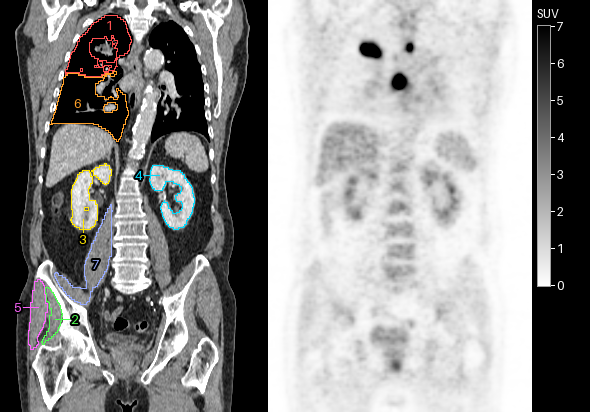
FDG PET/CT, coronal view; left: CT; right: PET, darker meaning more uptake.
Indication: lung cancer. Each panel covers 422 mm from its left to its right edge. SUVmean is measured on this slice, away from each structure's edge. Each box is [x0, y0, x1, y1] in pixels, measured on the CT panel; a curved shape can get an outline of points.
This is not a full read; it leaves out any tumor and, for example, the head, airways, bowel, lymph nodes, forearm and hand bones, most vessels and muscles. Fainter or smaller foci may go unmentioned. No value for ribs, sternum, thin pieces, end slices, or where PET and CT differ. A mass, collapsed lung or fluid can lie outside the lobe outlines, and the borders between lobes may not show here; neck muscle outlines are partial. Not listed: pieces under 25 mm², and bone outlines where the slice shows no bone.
The plane lies in the middle of the trunk.
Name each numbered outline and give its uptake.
1: right upper lobe, SUVmean 0.7
2: right gluteus minimus, SUVmean 0.7
3: right kidney, SUVmean 2.1
4: left kidney, SUVmean 2.2
5: right gluteus medius, SUVmean 1.1
6: right lower lobe, SUVmean 0.7
7: right iliopsoas, SUVmean 0.7
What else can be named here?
Right adrenal gland: [103, 152, 111, 160]
Urinary bladder: [107, 333, 119, 342]
Liver: [46, 124, 112, 186]; SUVmean 2.3
Left lower lobe: [151, 75, 208, 141] and [166, 99, 169, 102]; SUVmean 0.5
Left upper lobe: [149, 21, 200, 80]; SUVmean 0.8
Spleen: [165, 133, 207, 171]; SUVmean 1.8
Aorta: [129, 86, 156, 158] and [143, 51, 162, 72]; SUVmean 1.4
Pulmonary artery: [159, 71, 174, 93]; SUVmean 1.6
Left gluteus medius: [194, 268, 219, 334]; SUVmean 0.9
Left gluteus minimus: [183, 290, 198, 336]; SUVmean 0.9
Left psoas: [144, 199, 168, 284]; SUVmean 0.6
Left iliopsoas: [166, 268, 191, 295]; SUVmean 0.6
Left ilium, acetabulum and ischium: outline 197,255 203,255 208,265 205,265 195,275 184,296 182,315 186,326 186,342 144,385 140,381 141,373 148,369 154,360 166,323 163,300 176,294 187,284 195,269; SUVmean 1.1
Right ilium and acetabulum: outline 44,260 50,260 52,276 65,295 85,309 85,319 90,333 90,340 95,348 99,364 82,360 80,356 84,353 84,346 73,336 63,336 60,330 63,323 61,305 49,285 46,284 46,281 37,276 37,270; SUVmean 1.2
Right inferior pubic (ischiopubic) ramus and ischium: [103, 371, 113, 385]
Sacrum: [115, 285, 145, 293]; SUVmean 1.5
Left clavicle: [180, 2, 190, 10]
Right clavicle: [84, 0, 95, 5]
Left femur: [182, 337, 217, 392]; SUVmean 0.6
Right femur: [32, 333, 84, 409]; SUVmean 0.6
Left humerus: [211, 0, 231, 18]; SUVmean 0.4
Right humerus: [41, 0, 59, 16]; SUVmean 0.4
Left scapula: outline 191,2 196,2 201,11 209,7 219,19 222,19 215,37 221,67 220,104 217,117 214,115 214,110 218,100 218,77 213,57 212,36 201,11 194,12 191,10; SUVmean 0.9
Right scapula: [47, 0, 81, 40]; SUVmean 1.1
Vertebrae (parts of 10 levels): [126, 0, 133, 1] and [148, 0, 156, 3] and [117, 0, 164, 18] and [130, 19, 147, 33] and [136, 34, 141, 40] and [124, 169, 132, 173] and [118, 178, 139, 194] and [115, 199, 144, 216] and [113, 221, 147, 239] and [113, 243, 147, 261] and [112, 264, 148, 282]; SUVmean 2.3
Right ribs: [125, 15, 129, 21] and [84, 19, 92, 25] and [73, 36, 78, 42] and [65, 52, 69, 61] and [59, 71, 62, 80] and [53, 88, 58, 96] and [51, 103, 55, 111] and [45, 122, 48, 132] and [41, 148, 44, 156] and [39, 176, 41, 181]
Left ribs: [166, 7, 170, 12] and [150, 17, 154, 23] and [185, 26, 192, 35] and [195, 45, 200, 53] and [201, 66, 205, 74] and [204, 84, 208, 93] and [204, 97, 209, 106] and [205, 110, 209, 121] and [208, 127, 212, 138] and [210, 148, 212, 158] and [211, 174, 214, 183] and [211, 206, 214, 211]
Increased uptake in or close to the left kidney lies at [182, 187, 184, 192]; peak SUV 4.6 in this picture.
Focal uptake in the chest, near the midline, at [121, 71, 143, 93]: peak above SUV 7, the top of the scale. A focus of increased uptake lies in the right lung field, in or next to the right upper lobe, at [90, 41, 114, 59]; peak above SUV 7, the top of the scale. A focus of increased uptake lies in the chest, near the midline, next to the aorta, at [135, 41, 146, 53]; peak above SUV 7, the top of the scale.
There is also increased uptake at [125, 361, 130, 368] (peak SUV 4.7 in this picture), outside the named organs.